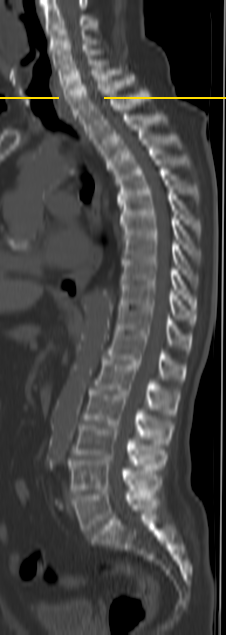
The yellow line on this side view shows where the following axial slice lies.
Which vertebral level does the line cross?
The line runs through the body of C7.
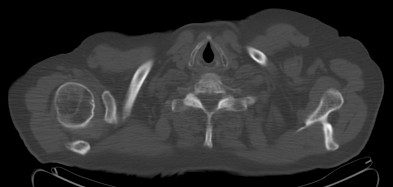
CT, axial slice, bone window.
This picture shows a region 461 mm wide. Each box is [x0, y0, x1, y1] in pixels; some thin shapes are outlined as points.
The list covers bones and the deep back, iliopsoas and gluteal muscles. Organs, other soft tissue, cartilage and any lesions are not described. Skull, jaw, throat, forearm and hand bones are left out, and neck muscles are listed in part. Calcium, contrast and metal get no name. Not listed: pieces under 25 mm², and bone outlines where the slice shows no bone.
The part of C6 is at [203, 73, 217, 78]. C7 at [177, 79, 239, 98] and [195, 105, 212, 117]. Part of T1 at [217, 97, 245, 111] and [172, 98, 200, 111] and [204, 118, 211, 147]. Left rib 1: [241, 95, 256, 104]. The left clavicle is at [249, 48, 267, 65]. Right clavicle: outline 148,61 150,67 131,107 126,117 119,122 134,75. Right humerus at [54, 82, 95, 129]. The left scapula is at [300, 89, 343, 149]. Right scapula: [89, 92, 119, 127] and [67, 139, 89, 154]. Left paraspinal muscles: [216, 113, 240, 144]. Right paraspinal muscles at [174, 111, 201, 140].